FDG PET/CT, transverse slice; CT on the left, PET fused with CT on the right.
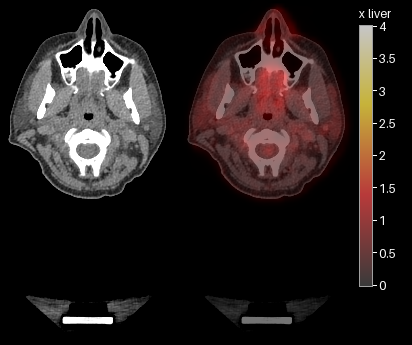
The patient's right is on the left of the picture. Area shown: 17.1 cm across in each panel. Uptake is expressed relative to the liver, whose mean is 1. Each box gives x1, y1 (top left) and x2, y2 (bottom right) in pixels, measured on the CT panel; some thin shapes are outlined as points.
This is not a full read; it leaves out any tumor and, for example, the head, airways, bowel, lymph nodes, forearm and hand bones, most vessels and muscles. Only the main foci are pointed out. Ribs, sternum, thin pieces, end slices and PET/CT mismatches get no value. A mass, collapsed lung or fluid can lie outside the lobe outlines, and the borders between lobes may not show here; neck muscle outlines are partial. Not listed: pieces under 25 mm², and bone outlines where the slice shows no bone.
Level of the upper cervical spine.
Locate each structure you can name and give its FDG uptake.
On this slice:
- Cervical vertebrae (parts of two levels): x1=66 y1=129 x2=75 y2=142 and x1=101 y1=129 x2=109 y2=142 and x1=70 y1=129 x2=108 y2=175